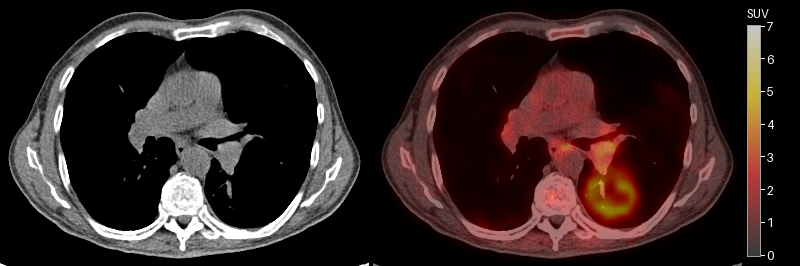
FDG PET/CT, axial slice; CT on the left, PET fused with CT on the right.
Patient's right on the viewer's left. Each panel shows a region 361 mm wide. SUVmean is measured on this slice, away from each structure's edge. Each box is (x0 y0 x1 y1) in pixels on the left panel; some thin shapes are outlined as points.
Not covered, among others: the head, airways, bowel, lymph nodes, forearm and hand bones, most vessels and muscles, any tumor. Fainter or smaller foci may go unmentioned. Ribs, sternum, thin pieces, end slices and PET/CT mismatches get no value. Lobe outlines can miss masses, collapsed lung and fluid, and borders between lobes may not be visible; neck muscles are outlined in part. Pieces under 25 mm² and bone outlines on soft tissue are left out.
Thoracic level.
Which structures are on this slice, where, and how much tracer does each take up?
The left lower lobe is at outline 212,160 216,160 223,171 214,181 211,191 223,213 232,219 253,215 263,199 259,183 236,167 239,162 265,186 273,206 281,213 272,221 255,227 232,226 223,221 212,209 205,193 206,174 211,169 and (231 177 253 201). Right lower lobe (72 139 176 230): SUVmean about 0.5. Right middle lobe (60 94 136 181): SUVmean about 0.4. The left upper lobe is at (234 76 316 212), SUVmean about 0.6. The right upper lobe is at (65 33 185 109), SUVmean about 0.3. Aorta, (180 146 210 176) and (166 82 193 104), SUVmean about 1.5. The pulmonary artery is at outline 199,71 210,71 219,77 221,102 218,112 185,129 137,139 137,126 172,111 185,110 194,102 196,73 and (231 146 239 158), SUVmean about 1.5. Left deep back muscles, (188 234 224 252), SUVmean about 1.3. Right deep back muscles (151 234 176 249): SUVmean about 1.4. The left scapula is at outline 338,158 340,159 340,165 335,177 325,184 309,204 303,205 305,200 322,187 326,178 326,171. Right scapula at outline 28,148 34,151 42,173 47,176 46,180 68,206 63,205 54,197 48,183 41,178 40,171 30,165. The sternum is at (174 24 215 39). Vertebrae (parts of two levels): (162 176 201 215) and (185 217 202 232) and (166 220 182 232) and (166 225 199 249) and (203 231 216 238). Right ribs at (97 31 122 47) and (60 68 73 90) and (54 106 62 132) and (59 156 68 190) and outline 160,205 167,219 144,238 114,238 103,235 92,226 91,222 117,231 140,230 159,217. Left ribs at (261 26 284 44) and (305 60 316 81) and (317 105 322 122) and (311 143 318 167) and outline 299,194 292,213 268,235 229,238 206,225 199,215 205,207 221,224 253,233 278,219.
Increased uptake in the left lung field, in or next to the left lower lobe covers (211 128 264 220) (peak SUV 5.2 in this picture).